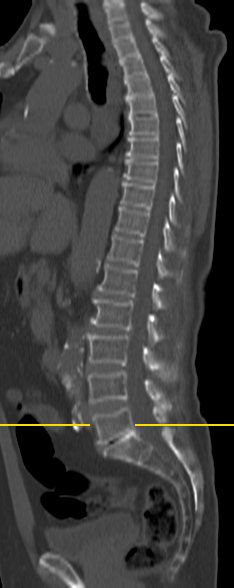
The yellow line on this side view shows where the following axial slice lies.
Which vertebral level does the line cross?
The line crosses the L5 vertebral body.
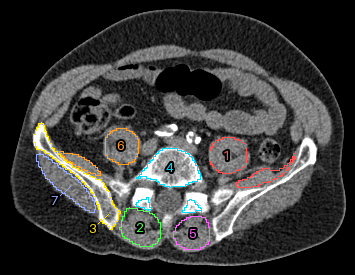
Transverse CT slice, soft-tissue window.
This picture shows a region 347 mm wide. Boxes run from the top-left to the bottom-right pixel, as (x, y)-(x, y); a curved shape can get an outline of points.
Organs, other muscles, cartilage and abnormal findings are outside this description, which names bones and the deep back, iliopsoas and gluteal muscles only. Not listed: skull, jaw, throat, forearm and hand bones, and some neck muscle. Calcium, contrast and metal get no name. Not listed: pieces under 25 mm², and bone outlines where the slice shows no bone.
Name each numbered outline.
1: left psoas and iliacus
2: right paraspinal muscles
3: right iliac bone
4: L5
5: left paraspinal muscles
6: right psoas and iliacus
7: right gluteus medius
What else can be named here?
Left iliac bone: outline (306, 136) (311, 137) (315, 145) (314, 162) (252, 199) (235, 217) (231, 233) (216, 239) (213, 219) (226, 209) (238, 191) (266, 187) (285, 176) (295, 164)
Sacrum: (109, 180)-(129, 195) and (212, 188)-(232, 204) and (193, 193)-(208, 203) and (135, 188)-(148, 195)
Left gluteus medius: outline (306, 168) (309, 168) (308, 184) (294, 203) (255, 226) (248, 229) (238, 227) (239, 216) (250, 205) (282, 187)